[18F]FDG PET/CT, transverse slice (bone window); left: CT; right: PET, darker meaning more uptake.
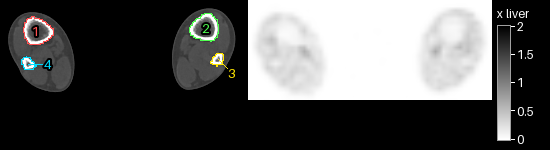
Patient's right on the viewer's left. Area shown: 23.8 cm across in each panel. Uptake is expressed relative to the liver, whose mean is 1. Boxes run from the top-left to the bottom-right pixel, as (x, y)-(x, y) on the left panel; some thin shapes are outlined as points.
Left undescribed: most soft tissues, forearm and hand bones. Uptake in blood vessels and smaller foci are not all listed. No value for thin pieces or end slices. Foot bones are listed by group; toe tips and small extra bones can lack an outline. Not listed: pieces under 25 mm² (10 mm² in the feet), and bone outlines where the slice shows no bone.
The slice passes through the lower legs.
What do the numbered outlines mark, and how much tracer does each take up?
1: right tibia, about 0.1 x liver
2: left tibia, about 0.1 x liver
3: left fibula
4: right fibula